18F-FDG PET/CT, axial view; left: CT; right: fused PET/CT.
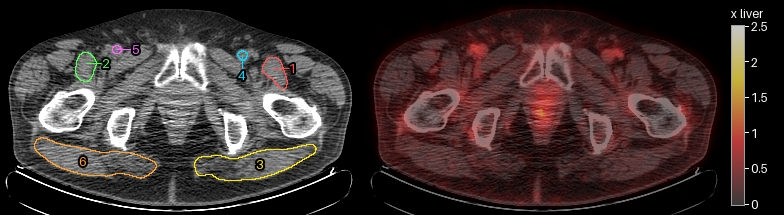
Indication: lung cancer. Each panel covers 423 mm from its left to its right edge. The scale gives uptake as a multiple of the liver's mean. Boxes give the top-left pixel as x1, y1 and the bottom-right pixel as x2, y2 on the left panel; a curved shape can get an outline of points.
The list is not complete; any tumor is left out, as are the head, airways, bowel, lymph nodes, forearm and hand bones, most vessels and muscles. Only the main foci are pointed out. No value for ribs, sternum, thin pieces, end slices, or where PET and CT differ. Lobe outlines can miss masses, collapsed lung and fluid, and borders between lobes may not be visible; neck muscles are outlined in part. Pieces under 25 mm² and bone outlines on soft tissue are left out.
Pelvis.
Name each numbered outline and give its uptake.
1: left iliopsoas muscle, about 0.2 x liver
2: right iliopsoas muscle, about 0.2 x liver
3: left gluteus maximus, about 0.2 x liver
4: left femoral vein
5: right femoral vein
6: right gluteus maximus, about 0.2 x liver
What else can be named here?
Left femoral artery: x1=251 y1=52 x2=257 y2=57
Right femoral artery: x1=105 y1=46 x2=110 y2=51
Left pubis: x1=180 y1=43 x2=207 y2=89; about 0.2 x liver
Left ischium: x1=224 y1=113 x2=246 y2=153; about 0.3 x liver
Right ischium: x1=107 y1=108 x2=133 y2=148; about 0.3 x liver
Right pubis: x1=154 y1=46 x2=178 y2=86; about 0.3 x liver
Left femur: x1=262 y1=92 x2=320 y2=137; about 0.1 x liver
Right femur: x1=39 y1=88 x2=95 y2=132; about 0.2 x liver